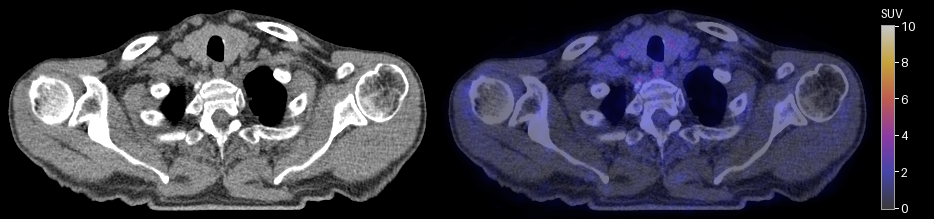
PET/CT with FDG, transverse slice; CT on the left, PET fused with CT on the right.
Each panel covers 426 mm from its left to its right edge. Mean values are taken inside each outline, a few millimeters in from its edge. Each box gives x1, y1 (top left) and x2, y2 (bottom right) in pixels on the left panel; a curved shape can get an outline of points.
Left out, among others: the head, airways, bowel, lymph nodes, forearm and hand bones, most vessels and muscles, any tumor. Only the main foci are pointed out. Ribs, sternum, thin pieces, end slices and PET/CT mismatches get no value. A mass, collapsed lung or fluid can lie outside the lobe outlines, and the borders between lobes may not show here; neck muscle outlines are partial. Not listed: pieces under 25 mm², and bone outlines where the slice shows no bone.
The slice passes through the thoracic inlet.
Left upper lobe, x1=244 y1=68 x2=285 y2=124, SUVmean 0.5. The right upper lobe is at x1=163 y1=90 x2=183 y2=118. The left thyroid lobe is at x1=216 y1=26 x2=241 y2=64, SUVmean 2.1. Right thyroid lobe, x1=189 y1=25 x2=215 y2=64, SUVmean 1.8. The left deep back muscles are at x1=228 y1=136 x2=257 y2=166, SUVmean 1.0. The right deep back muscles are at x1=186 y1=136 x2=216 y2=170, SUVmean 0.9. Left clavicle, x1=258 y1=23 x2=298 y2=42, SUVmean 0.7. Right clavicle, x1=122 y1=37 x2=155 y2=61, SUVmean 0.9. Left humerus, x1=354 y1=64 x2=407 y2=121, SUVmean 0.4. Right humerus, x1=29 y1=76 x2=74 y2=124, SUVmean 0.5. Left scapula outline 348,93 354,95 366,123 350,123 307,165 299,171 295,168 289,170 276,182 275,178 284,170 303,164 325,143 332,125 333,104 and x1=336 y1=63 x2=353 y2=79: SUVmean 1.1. Right scapula, outline 82,76 93,77 106,88 112,141 132,157 165,174 165,182 155,171 143,168 91,139 84,121 69,125 76,101 87,90, SUVmean 0.9. Vertebrae (parts of three levels), x1=200 y1=79 x2=236 y2=98 and outline 224,99 233,99 236,115 217,107 211,113 211,123 221,131 227,130 231,124 239,124 239,127 227,134 221,158 217,137 201,127 198,121 206,102 and x1=240 y1=128 x2=257 y2=143 and x1=186 y1=130 x2=202 y2=143, SUVmean 1.6. Right ribs at x1=194 y1=82 x2=199 y2=90 and x1=152 y1=84 x2=168 y2=98 and x1=185 y1=96 x2=201 y2=113 and x1=141 y1=111 x2=164 y2=124 and x1=161 y1=133 x2=184 y2=140. Left ribs: x1=274 y1=70 x2=290 y2=83 and x1=236 y1=90 x2=244 y2=105 and x1=288 y1=94 x2=305 y2=115 and x1=257 y1=127 x2=297 y2=138.